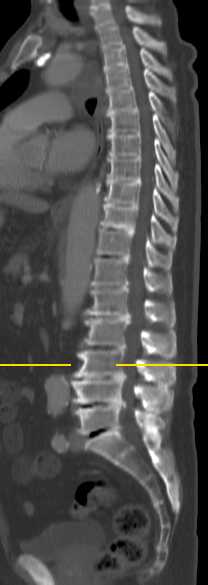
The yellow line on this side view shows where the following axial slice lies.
The slice is at L3.
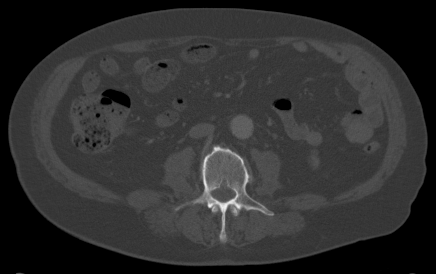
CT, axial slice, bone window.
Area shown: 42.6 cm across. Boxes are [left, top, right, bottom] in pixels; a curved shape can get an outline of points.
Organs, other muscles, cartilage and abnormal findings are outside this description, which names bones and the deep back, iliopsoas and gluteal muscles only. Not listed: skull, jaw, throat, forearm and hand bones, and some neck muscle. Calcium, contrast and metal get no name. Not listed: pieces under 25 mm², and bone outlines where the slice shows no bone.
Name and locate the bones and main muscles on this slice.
L3 vertebra: outline 214,146 228,148 242,159 248,174 246,195 273,213 266,215 257,209 238,209 229,204 223,222 225,241 220,239 220,208 209,207 206,202 192,202 203,195 201,165. Left deep back muscles: [231, 210, 299, 242]. Right deep back muscles at [149, 210, 219, 242]. The left psoas is at [254, 151, 279, 195]. The right psoas is at [166, 150, 191, 193].